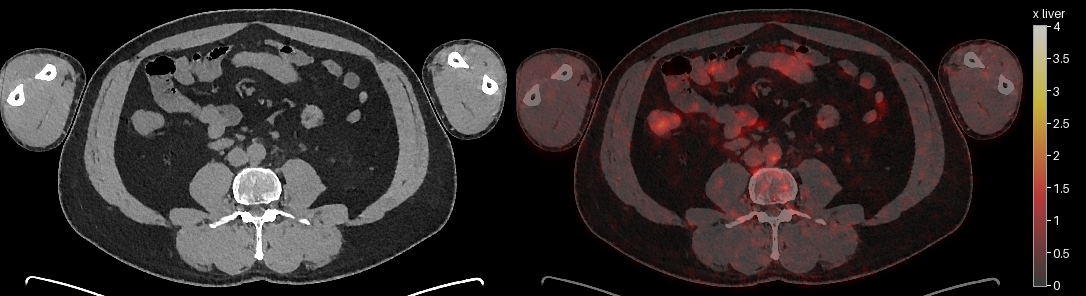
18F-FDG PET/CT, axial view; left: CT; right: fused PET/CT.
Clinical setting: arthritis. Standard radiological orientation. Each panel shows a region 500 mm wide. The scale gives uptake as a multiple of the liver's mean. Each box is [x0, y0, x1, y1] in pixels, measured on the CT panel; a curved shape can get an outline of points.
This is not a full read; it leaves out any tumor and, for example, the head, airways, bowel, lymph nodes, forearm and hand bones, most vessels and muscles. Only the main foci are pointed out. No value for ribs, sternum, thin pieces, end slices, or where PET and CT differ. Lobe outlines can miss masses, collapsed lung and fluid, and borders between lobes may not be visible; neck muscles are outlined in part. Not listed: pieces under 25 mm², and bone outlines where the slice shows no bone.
Abdominal level.
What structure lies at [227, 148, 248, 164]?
Inferior vena cava, mean uptake 0.6 times the liver's.
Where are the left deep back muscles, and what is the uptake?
At [266, 222, 336, 268]; mean uptake 0.2 times the liver's.
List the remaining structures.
Aorta: [247, 142, 266, 163]; mean uptake 0.9 times the liver's
Right psoas: [192, 163, 231, 212]; mean uptake 0.2 times the liver's
Left psoas: [283, 160, 319, 208]; mean uptake 0.2 times the liver's
Vertebra: [232, 168, 281, 204] and outline 269,211 277,213 274,221 267,221 261,227 263,256 259,259 255,256 258,246 255,225 242,221 238,213 261,217 and [210, 214, 235, 227]; mean uptake 0.6 times the liver's
Right deep back muscles: [180, 226, 253, 270]; mean uptake 0.2 times the liver's